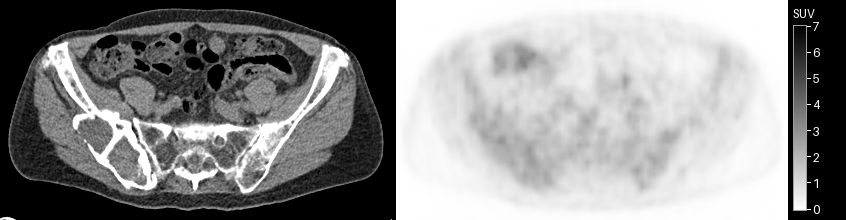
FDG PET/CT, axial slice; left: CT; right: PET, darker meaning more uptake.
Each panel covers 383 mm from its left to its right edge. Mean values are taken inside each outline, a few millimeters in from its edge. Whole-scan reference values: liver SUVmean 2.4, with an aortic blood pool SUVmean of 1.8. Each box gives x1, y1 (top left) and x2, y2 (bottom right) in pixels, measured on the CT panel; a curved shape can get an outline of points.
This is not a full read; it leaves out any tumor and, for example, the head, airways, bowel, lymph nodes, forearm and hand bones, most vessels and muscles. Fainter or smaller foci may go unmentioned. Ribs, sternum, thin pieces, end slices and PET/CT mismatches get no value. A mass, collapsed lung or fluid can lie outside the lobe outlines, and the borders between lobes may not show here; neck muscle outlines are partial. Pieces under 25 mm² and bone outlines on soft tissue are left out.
Pelvic level.
Anatomy and uptake:
Left iliac artery: x1=242 y1=101 x2=250 y2=111
Left iliac vein: x1=216 y1=100 x2=244 y2=120; SUVmean 1.5, below the liver
Right iliac vein: x1=154 y1=103 x2=170 y2=114
Left deep back muscles: x1=202 y1=178 x2=230 y2=194; SUVmean 0.7
Right deep back muscles: x1=163 y1=175 x2=188 y2=192; SUVmean 0.8
Left gluteus maximus: x1=266 y1=152 x2=328 y2=186; SUVmean 0.7
Right gluteus maximus: outline 55,147 82,153 104,169 116,185 103,182 60,159 55,154; SUVmean 0.7
Left gluteus medius: outline 342,78 348,78 352,83 353,99 350,120 341,137 277,162 280,150 305,121 328,103; SUVmean 0.8
Right gluteus medius: x1=34 y1=81 x2=84 y2=151; SUVmean 0.8
Right gluteus minimus: outline 51,70 56,72 62,85 78,107 74,111 69,108 55,88
Left iliopsoas: x1=245 y1=60 x2=318 y2=120; SUVmean 0.9
Right iliopsoas: x1=77 y1=70 x2=155 y2=114; SUVmean 1.0
Left ilium: outline 323,44 338,47 347,56 347,65 338,67 330,88 293,127 271,160 265,176 255,188 243,192 236,182 236,175 259,139 260,126 284,121 306,99 319,68; SUVmean 1.7
Right ilium: outline 62,43 67,43 71,65 88,97 97,106 118,113 122,120 130,123 136,142 144,150 150,174 155,177 155,185 151,188 123,185 114,172 92,154 82,130 79,132 80,129 75,128 75,115 82,113 83,109 69,94 54,64 48,63 49,47; SUVmean 2.0
Sacrum: x1=134 y1=121 x2=259 y2=177 and outline 180,166 188,169 189,172 196,172 197,169 199,172 202,169 208,172 216,169 216,172 211,177 200,179 194,189 190,179 186,179 174,171; SUVmean 1.7